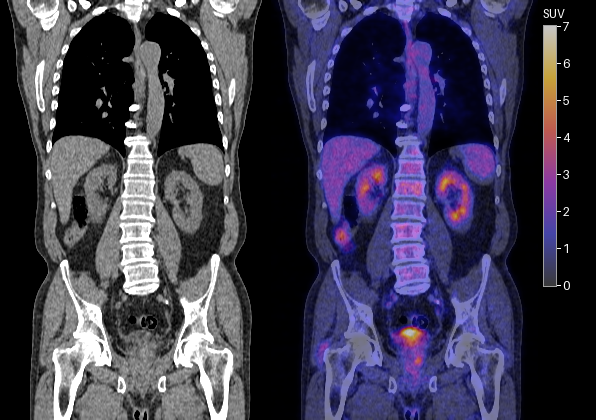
FDG PET/CT, coronal reformat; CT on the left, PET fused with CT on the right.
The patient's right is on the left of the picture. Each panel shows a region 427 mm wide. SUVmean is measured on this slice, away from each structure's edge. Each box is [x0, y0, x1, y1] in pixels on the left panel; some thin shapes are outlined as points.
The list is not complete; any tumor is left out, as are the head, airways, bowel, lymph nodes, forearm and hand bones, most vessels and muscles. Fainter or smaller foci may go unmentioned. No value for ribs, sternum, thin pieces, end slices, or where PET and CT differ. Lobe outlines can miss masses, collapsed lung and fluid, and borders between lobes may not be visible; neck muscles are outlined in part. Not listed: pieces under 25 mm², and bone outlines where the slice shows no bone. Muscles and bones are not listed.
The plane lies in the back part of the trunk.
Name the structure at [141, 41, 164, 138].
Aorta, SUVmean 1.7.
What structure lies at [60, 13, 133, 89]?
Right upper lobe, SUVmean 0.4.
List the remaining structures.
Liver: [50, 137, 108, 224]; SUVmean 2.2
Left lower lobe: [158, 71, 222, 155] and [159, 69, 164, 72]; SUVmean 0.4
Pulmonary artery: [162, 73, 173, 87]
Left kidney: [164, 171, 201, 231]; SUVmean 2.9
Right middle lobe: [57, 88, 80, 110]
Right lower lobe: [52, 67, 132, 155]; SUVmean 0.5
Left upper lobe: [145, 13, 210, 81]; SUVmean 0.3
Right kidney: [84, 163, 116, 220]; SUVmean 2.8
Spleen: [177, 142, 223, 185]; SUVmean 1.9
Urinary bladder: [123, 332, 142, 340]; peak above SUV 7, the top of the scale
Increased uptake in or close to the left kidney lies at [169, 178, 182, 190], [181, 206, 193, 218] and [191, 186, 194, 188]; highest among them: peak SUV 5.6 in this picture. Increased uptake in or close to the right kidney lies at [90, 186, 96, 192] and [102, 172, 109, 181]; brightest of these: peak SUV 5.2 in this picture.
Further areas of uptake in the abdomen or pelvis: [69, 232, 71, 237]; peak SUV 4.2 in this picture.